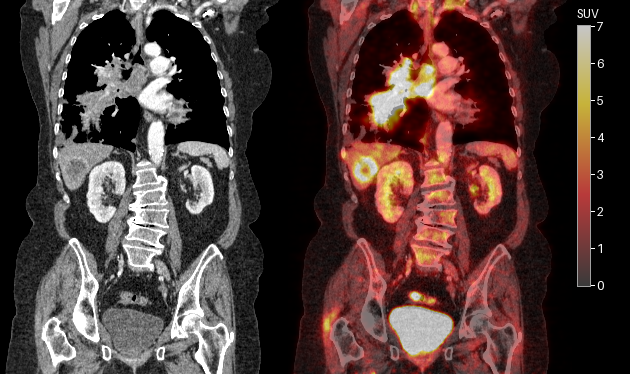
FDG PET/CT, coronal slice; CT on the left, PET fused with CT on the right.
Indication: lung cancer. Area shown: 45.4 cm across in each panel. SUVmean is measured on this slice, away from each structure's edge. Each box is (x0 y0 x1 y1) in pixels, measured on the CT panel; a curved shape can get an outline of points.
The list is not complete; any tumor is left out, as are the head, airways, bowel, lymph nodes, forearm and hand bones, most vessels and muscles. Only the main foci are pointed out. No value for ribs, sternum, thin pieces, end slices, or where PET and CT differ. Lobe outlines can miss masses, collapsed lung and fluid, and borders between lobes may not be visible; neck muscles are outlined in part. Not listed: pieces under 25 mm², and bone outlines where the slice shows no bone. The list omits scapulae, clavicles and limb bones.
The plane lies in the middle of the trunk.
Outlined structures:
- Left adrenal gland: (172 150 183 156)
- Right adrenal gland: (114 150 118 153)
- Left kidney: (185 165 213 213) and (179 165 186 169); SUVmean 3.8
- Right kidney: (87 160 124 222); SUVmean 4.0
- Liver: outline 87,142 110,145 112,148 110,152 105,151 103,153 107,156 91,167 85,155 92,156 91,149 94,146 92,144 87,145 89,151 85,150 81,154 71,154 70,158 65,160 64,174 72,183 82,182 76,188 69,189 65,184 59,166 59,151 69,144 86,144; SUVmean 2.9
- Left lower lobe: (165 84 228 148); SUVmean 0.6
- Right lower lobe: (91 97 138 150) and (61 90 84 136) and (74 132 84 141) and (88 86 101 90); SUVmean 0.9
- Left upper lobe: (146 10 218 95); SUVmean 0.6
- Right upper lobe: (64 10 133 93); SUVmean 0.5
- Pancreas: (204 159 210 166)
- Spleen: (177 140 228 168); SUVmean 2.7
- Myocardium: (175 105 186 119)
- Left atrium: (139 87 168 109); SUVmean 2.7
- Aorta: (147 121 164 164) and (144 43 160 55); SUVmean 2.3 outside the focus
- Left iliac or femoral vein: (155 259 169 281); SUVmean 2.2
- Right iliac or femoral vein: (119 259 121 262)
- Pulmonary artery: (151 56 166 74); SUVmean 2.9
- Right gluteus maximus: (38 293 42 303)
- Left gluteus medius: (205 256 229 318); SUVmean 1.2
- Right gluteus medius: (41 245 75 320); SUVmean 1.3
- Left gluteus minimus: outline 201,277 204,278 204,294 206,295 207,305 215,316 214,320 210,320 201,307 198,292 198,283; SUVmean 1.1
- Right gluteus minimus: outline 78,276 80,280 79,290 72,311 65,315 57,316 73,296 74,285
- Left psoas: (166 208 179 267); SUVmean 1.4
- Left iliopsoas: (177 259 197 286); SUVmean 1.6
- Right psoas: (106 189 129 252); SUVmean 1.5
- Right iliacus: (87 253 99 277)
- Left hip bone: outline 210,244 217,247 221,257 216,254 204,265 197,283 198,305 203,314 200,317 188,318 182,323 187,331 186,336 171,337 171,328 177,309 177,301 179,300 179,290 191,277 205,249 and (155 346 164 359); SUVmean 1.2
- Right hip bone: (69 238 98 341) and (102 345 110 359); SUVmean 1.0
- Vertebrae (parts of 7 levels): (130 0 145 8) and (137 160 148 165) and (132 168 165 186) and (130 183 166 206) and (130 208 168 226) and (125 220 165 246) and (123 245 160 268); SUVmean 2.8 outside the foci
- Right ribs: (92 14 103 18) and (79 22 86 27) and (71 37 75 44) and (65 54 70 62) and (62 71 66 79) and (59 88 63 96) and (57 104 61 113) and (55 124 58 133) and (53 147 56 156) and (55 172 59 179) and (63 194 68 201)
- Left ribs: (176 14 187 18) and (191 22 200 26) and (204 37 209 42) and (211 52 216 60) and (217 71 221 78) and (221 88 225 96) and (222 106 227 115) and (226 125 231 135) and (228 147 232 156) and (229 170 233 178)
On PET there is increased uptake at (183 185 188 191), (194 170 198 174) and (196 177 206 199), in or next to the left kidney (brightest of these: peak SUV 5.8 in this picture). Increased uptake in or close to the right kidney lies at (94 168 120 216) and (117 174 121 176); brightest of these: peak SUV 6.5 in this picture.
An area of increased uptake lies in the chest, right of the midline, next to the right lower lobe, covering (80 57 146 127); peak above SUV 7, the top of the scale. There is a focus of increased uptake in the spine (peak SUV 5.4 in this picture), at (143 192 153 195). A focus of increased uptake lies in the lower neck, right of the midline, next to the spine, at (123 2 128 10); peak SUV 5.3 in this picture. There is a focus of increased uptake in the spine (peak SUV 5.3 in this picture), at (142 174 154 182). Focal uptake in the aorta, at (151 157 154 160): peak SUV 4.9 in this picture. There is a focus of increased uptake in the lower neck, left of the midline, next to the left upper lobe (peak SUV 4.8 in this picture), at (157 0 164 8).
There is also increased uptake at (101 305 164 355), (65 155 89 181), (122 292 135 300), (36 319 40 329), (85 152 90 155) and (140 299 145 301) (highest among them: peak above SUV 7, the top of the scale).